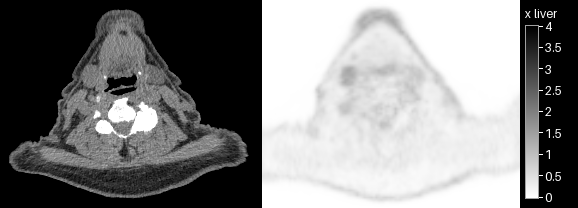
[18F]FDG PET/CT, transverse slice; CT on the left, PET in inverted gray scale on the right.
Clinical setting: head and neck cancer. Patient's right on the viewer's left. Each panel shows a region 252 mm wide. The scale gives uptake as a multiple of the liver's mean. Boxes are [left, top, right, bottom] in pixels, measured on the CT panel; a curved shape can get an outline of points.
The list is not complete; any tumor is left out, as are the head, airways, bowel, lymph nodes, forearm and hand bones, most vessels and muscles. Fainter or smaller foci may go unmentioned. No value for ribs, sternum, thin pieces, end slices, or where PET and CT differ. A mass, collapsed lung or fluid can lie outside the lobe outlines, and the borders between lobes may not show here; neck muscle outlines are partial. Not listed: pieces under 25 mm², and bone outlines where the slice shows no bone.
Middle of the neck.
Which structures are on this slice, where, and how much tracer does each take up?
Cervical vertebrae (parts of two levels): [109, 100, 133, 121] and [140, 104, 147, 108] and [135, 112, 147, 123] and [97, 120, 110, 128] and [97, 128, 109, 132]; mean uptake 0.6 times the liver's